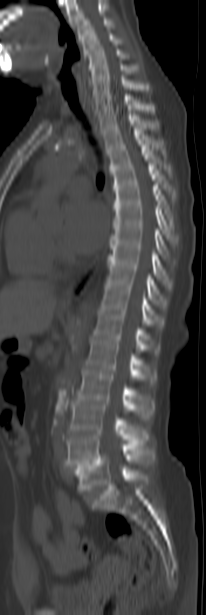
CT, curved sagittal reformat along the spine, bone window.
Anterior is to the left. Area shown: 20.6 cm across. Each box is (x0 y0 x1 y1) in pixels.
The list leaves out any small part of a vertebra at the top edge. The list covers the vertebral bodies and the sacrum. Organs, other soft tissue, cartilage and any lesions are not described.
Vertebral levels from the top down:
C2: (64 0 83 24) (only partly shown)
C3: (77 23 91 36)
C4: (83 35 97 51)
C5: (89 49 104 64)
C6: (92 65 109 79)
C7: (94 80 109 94)
T1: (95 95 110 109)
T2: (99 113 116 129)
T3: (105 130 121 144)
T4: (110 150 129 164)
T5: (114 170 135 184)
T6: (116 190 139 204)
T7: (116 205 141 224)
T8: (115 225 141 244)
T9: (111 245 139 264)
T10: (108 265 135 284)
T11: (102 285 129 309)
T12: (96 315 123 339)
L1: (88 340 117 369)
L2: (78 370 110 399)
L3: (71 405 103 429)
L4: (68 435 98 464)
L5: (77 460 110 489)
Sacrum and coccyx: (92 485 175 589)